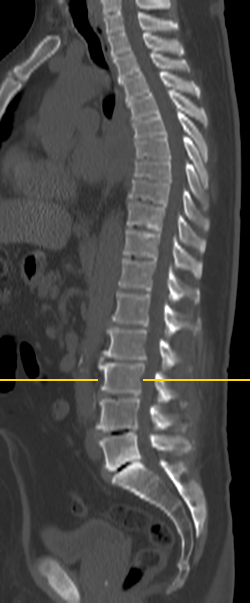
The yellow line on this side view shows where the following axial slice lies.
The line runs through the body of L3.
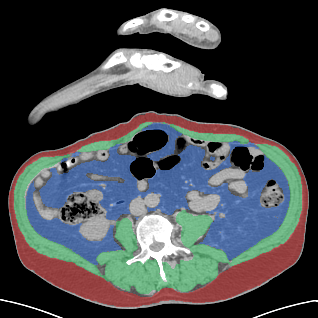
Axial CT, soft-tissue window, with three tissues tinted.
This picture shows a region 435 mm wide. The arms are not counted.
Cross-sectional areas at the third lumbar vertebra:
Blue: visceral fat, 251 cm²
Red: subcutaneous fat, 171 cm²
Green: skeletal muscle, 192 cm²